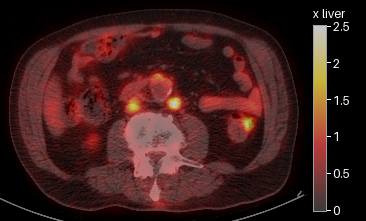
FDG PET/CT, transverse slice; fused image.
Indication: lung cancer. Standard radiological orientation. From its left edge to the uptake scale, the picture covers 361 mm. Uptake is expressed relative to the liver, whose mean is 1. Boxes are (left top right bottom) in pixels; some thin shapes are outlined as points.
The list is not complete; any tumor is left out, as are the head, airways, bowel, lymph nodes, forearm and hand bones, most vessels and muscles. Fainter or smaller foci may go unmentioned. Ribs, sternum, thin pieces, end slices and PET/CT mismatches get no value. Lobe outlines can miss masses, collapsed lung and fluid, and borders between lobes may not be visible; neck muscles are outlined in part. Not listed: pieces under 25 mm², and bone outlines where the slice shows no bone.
The slice passes through the abdomen.
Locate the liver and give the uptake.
At (43 76 65 136); mean uptake on this slice 0.7 times the whole liver's mean.
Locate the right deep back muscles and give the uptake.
At (93 171 149 200); mean uptake 0.3 times the liver's.
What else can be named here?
Vertebrae (parts of two levels): (126 113 201 176) and (142 164 151 176) and (161 164 170 172) and (150 185 158 199); mean uptake 0.3 times the liver's
Right psoas: (107 121 126 161); mean uptake 0.3 times the liver's
Inferior vena cava: (126 94 144 111)
Aorta: (149 74 171 99); mean uptake 0.7 times the liver's
Left psoas: (183 116 206 158); mean uptake 0.3 times the liver's
Left deep back muscles: (162 169 216 201); mean uptake 0.3 times the liver's